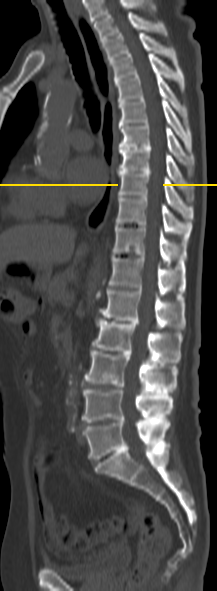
The yellow line on this side view shows where the following axial slice lies.
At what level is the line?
The slice is at T9.
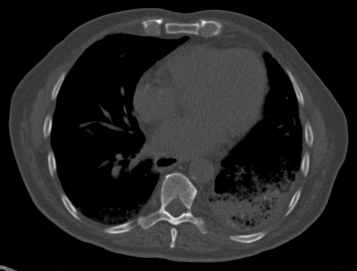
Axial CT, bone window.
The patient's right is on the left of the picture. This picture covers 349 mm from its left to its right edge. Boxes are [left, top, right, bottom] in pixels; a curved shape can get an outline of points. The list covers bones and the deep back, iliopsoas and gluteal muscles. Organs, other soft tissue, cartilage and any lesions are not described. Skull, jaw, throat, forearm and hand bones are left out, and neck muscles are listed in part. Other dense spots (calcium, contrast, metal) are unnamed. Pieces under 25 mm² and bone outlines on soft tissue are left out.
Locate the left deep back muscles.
At [178, 226, 220, 248].
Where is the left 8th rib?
At [284, 190, 299, 216].
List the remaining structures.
Sternum: [163, 22, 200, 34]
Part of T8: [171, 227, 176, 246]
Left 9th rib: [229, 232, 263, 242]
Right 8th rib: [61, 195, 80, 220]
T9 vertebra: [143, 173, 206, 233]
Left 6th rib: [304, 124, 313, 146]
Right 5th rib: [52, 73, 63, 99]
Right 9th rib: [106, 216, 144, 233]
Left 7th rib: [301, 153, 308, 177]
Right 7th rib: [49, 152, 56, 177]
Left 5th rib: [288, 72, 303, 105]
Right deep back muscles: [132, 224, 170, 243]
Right 6th rib: [44, 117, 51, 139]